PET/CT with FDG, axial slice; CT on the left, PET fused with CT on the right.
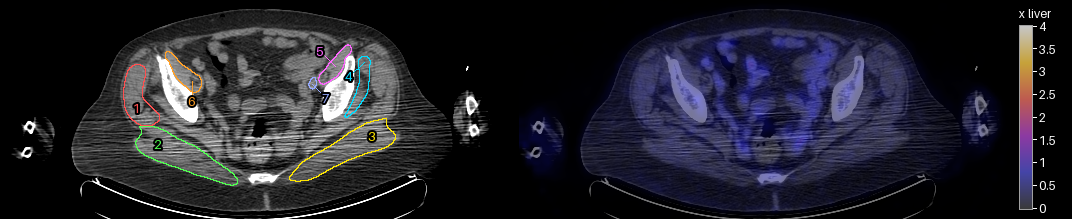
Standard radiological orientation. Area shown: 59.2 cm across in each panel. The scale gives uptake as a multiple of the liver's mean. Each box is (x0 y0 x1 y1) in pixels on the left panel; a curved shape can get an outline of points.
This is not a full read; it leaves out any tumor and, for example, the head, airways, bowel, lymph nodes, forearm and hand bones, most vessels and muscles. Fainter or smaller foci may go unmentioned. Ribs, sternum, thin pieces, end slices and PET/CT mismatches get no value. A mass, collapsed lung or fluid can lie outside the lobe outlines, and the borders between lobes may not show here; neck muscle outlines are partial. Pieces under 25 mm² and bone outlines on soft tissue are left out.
Pelvic level.
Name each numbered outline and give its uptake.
1: right gluteus medius, mean uptake 0.3 times the liver's
2: right gluteus maximus, mean uptake 0.3 times the liver's
3: left gluteus maximus, mean uptake 0.2 times the liver's
4: left gluteus minimus, mean uptake 0.3 times the liver's
5: left iliopsoas, mean uptake 0.3 times the liver's
6: right iliopsoas, mean uptake 0.3 times the liver's
7: left external iliac vein
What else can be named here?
Left external iliac artery: (312 70 318 76)
Right external iliac artery: (204 72 209 79)
Right external iliac vein: (206 78 214 91)
Left gluteus medius: (347 55 394 124); mean uptake 0.3 times the liver's
Right gluteus minimus: outline 150,60 155,62 158,70 159,88 178,118 166,114 148,92; mean uptake 0.3 times the liver's
Left ilium: (322 56 354 120); mean uptake 0.5 times the liver's
Right ilium: (158 57 196 122); mean uptake 0.5 times the liver's
Coccyx or lowest sacrum: (248 171 284 182)